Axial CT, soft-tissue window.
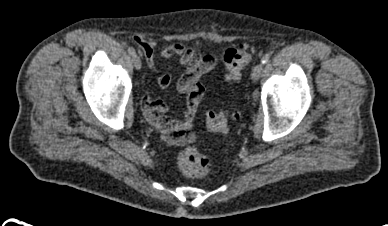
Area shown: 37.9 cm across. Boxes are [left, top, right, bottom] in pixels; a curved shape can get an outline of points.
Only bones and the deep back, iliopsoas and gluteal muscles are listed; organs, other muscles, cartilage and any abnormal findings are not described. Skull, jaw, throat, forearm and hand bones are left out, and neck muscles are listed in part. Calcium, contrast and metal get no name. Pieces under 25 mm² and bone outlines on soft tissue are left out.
Pelvic level.
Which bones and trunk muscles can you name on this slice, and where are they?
The left iliac bone and acetabulum are at [262, 64, 310, 140]. The right iliac bone and acetabulum are at [83, 52, 131, 129]. Sacrum: outline 223,185 224,185 224,189 220,189 219,191 212,192 211,194 210,195 208,195 207,197 206,197 204,200 201,202 201,203 197,204 196,206 195,206 194,204 192,204 192,201 194,200 194,198 193,197 191,197 190,195 186,195 185,196 185,200 183,201 182,200 180,200 180,199 178,198 176,195 172,194 170,191 168,191 168,190 171,190 171,191 173,192 174,190 175,189 177,189 178,187 191,187 192,189 199,189 200,190 204,190 205,192 213,192 214,190 219,189 220,187 222,187 and [154, 182, 165, 189]. Left gluteus maximus: [232, 145, 354, 192]. The right gluteus maximus is at outline 38,125 55,135 91,142 119,156 150,182 154,192 140,191 80,161 43,154 32,140. The left gluteus medius is at [311, 84, 359, 146]. Right gluteus medius at [28, 62, 71, 132]. Left gluteus minimus: outline 322,72 328,73 333,82 327,111 308,131 292,135 314,104 317,76. Right gluteus minimus: [63, 59, 94, 120]. The left iliopsoas muscle is at [265, 44, 321, 74]. Right iliopsoas muscle at [78, 33, 130, 67].